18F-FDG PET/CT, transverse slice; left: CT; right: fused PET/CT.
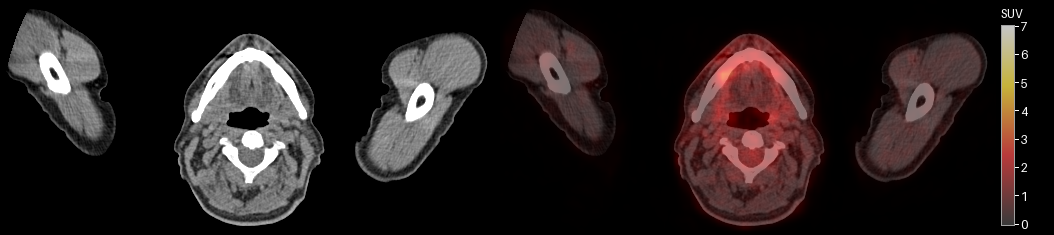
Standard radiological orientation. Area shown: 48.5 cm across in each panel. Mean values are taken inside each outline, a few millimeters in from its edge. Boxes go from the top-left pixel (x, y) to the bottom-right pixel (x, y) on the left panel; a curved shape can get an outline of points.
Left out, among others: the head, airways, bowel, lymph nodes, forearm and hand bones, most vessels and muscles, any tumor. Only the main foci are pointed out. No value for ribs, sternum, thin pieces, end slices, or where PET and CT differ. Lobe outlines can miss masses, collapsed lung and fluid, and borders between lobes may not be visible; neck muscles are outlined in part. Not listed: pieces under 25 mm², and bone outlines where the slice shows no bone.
Level of the upper cervical spine.
The left humerus is at (405, 82) to (433, 121), mean SUV 0.4. The right humerus is at (39, 51) to (70, 94), mean SUV 0.4. Cervical vertebra at (242, 131) to (263, 148) and (219, 139) to (226, 144) and outline (276, 142) (283, 143) (284, 147) (278, 149) (275, 158) (259, 170) (251, 182) (245, 182) (244, 172) (224, 153) (229, 146) (235, 148) (238, 162) (251, 169) (264, 161) (265, 151) (272, 149).
A focus of increased uptake lies at the level of the upper neck, over 4 cm in front of the spine, at (221, 70) to (231, 79); SUV up to 3.2 here.